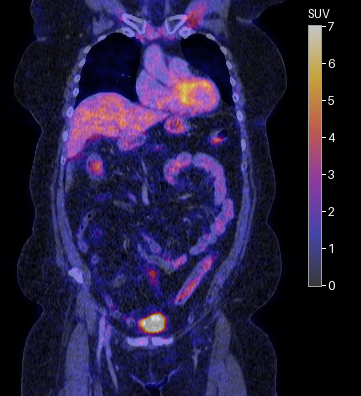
[18F]FDG PET/CT, coronal slice; PET fused with CT.
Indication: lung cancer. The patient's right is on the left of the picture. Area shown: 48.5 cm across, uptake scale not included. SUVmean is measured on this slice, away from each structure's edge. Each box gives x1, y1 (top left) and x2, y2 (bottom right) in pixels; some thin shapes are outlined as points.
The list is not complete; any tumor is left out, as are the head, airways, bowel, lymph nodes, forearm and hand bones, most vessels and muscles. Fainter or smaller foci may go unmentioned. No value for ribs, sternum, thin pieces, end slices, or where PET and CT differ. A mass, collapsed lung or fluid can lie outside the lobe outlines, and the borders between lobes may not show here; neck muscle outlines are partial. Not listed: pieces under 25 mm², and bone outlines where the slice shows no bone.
The plane lies in the front part of the trunk.
Structures:
Liver: x1=66 y1=92 x2=167 y2=157 and x1=65 y1=163 x2=71 y2=190; mean SUV 3.3
Lower lobe of the right lung: x1=76 y1=99 x2=81 y2=104
Middle lobe of the right lung: x1=77 y1=66 x2=137 y2=100; mean SUV 0.5
Upper lobe of the left lung: x1=181 y1=34 x2=232 y2=106; mean SUV 0.4
Upper lobe of the right lung: x1=84 y1=34 x2=139 y2=67; mean SUV 0.4
Pancreas: x1=154 y1=145 x2=158 y2=147
Stomach with its contents: x1=164 y1=116 x2=190 y2=134 and x1=118 y1=135 x2=144 y2=149; mean SUV 2.9
Heart muscle: x1=173 y1=75 x2=219 y2=113; mean SUV 4.3
Right atrium: x1=135 y1=71 x2=165 y2=108; mean SUV 2.2
Left ventricle: x1=188 y1=81 x2=214 y2=108; mean SUV 3.3
Right ventricle: x1=161 y1=88 x2=184 y2=112; mean SUV 2.8
Aorta: x1=143 y1=45 x2=176 y2=85; mean SUV 2.1
Right external iliac or femoral artery: x1=98 y1=315 x2=104 y2=341
Right femoral vein: x1=105 y1=327 x2=111 y2=341
Portal or splenic vein: x1=120 y1=126 x2=125 y2=128
Pulmonary trunk: x1=168 y1=58 x2=189 y2=78; mean SUV 1.9
Right iliopsoas muscle: x1=82 y1=289 x2=95 y2=331; mean SUV 1.1
Left pubic bone near the pubic tubercle: x1=152 y1=338 x2=172 y2=344
Right pubic bone near the pubic tubercle: x1=127 y1=336 x2=146 y2=346
Right iliac bone: x1=68 y1=267 x2=81 y2=282
Left clavicle: x1=165 y1=15 x2=185 y2=33; mean SUV 1.1
Right clavicle: x1=123 y1=13 x2=145 y2=33; mean SUV 1.4
Right ribs: x1=116 y1=28 x2=130 y2=35 and x1=98 y1=36 x2=105 y2=40 and x1=84 y1=47 x2=90 y2=52 and x1=79 y1=60 x2=84 y2=67 and x1=74 y1=75 x2=79 y2=82 and x1=73 y1=88 x2=78 y2=95 and x1=66 y1=107 x2=72 y2=115 and x1=63 y1=131 x2=67 y2=140 and x1=61 y1=156 x2=64 y2=162
Left ribs: x1=181 y1=28 x2=194 y2=37 and x1=206 y1=34 x2=214 y2=38 and x1=220 y1=47 x2=226 y2=53 and x1=226 y1=62 x2=231 y2=68 and x1=230 y1=77 x2=234 y2=85 and x1=232 y1=94 x2=237 y2=100 and x1=237 y1=111 x2=241 y2=119 and x1=241 y1=139 x2=243 y2=149 and x1=241 y1=161 x2=246 y2=168
Further areas of uptake in the abdomen or pelvis: x1=140 y1=313 x2=164 y2=331; peak above the display maximum of SUV 7.